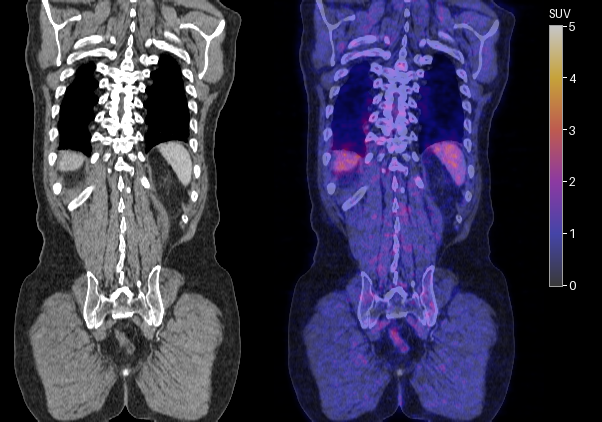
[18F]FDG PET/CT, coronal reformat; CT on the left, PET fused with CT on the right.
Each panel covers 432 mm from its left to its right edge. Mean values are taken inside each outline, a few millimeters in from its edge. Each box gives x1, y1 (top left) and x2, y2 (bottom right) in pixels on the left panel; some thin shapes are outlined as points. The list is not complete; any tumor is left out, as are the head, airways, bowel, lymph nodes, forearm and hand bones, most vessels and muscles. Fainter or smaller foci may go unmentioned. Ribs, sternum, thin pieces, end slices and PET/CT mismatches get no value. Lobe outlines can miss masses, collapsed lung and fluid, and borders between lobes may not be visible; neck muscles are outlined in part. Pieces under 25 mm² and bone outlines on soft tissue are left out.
The plane lies in the back part of the trunk.
| Structure | Location | Uptake |
|---|---|---|
| liver | x1=58 y1=152 x2=82 y2=172 | - |
| left lower lobe | x1=143 y1=56 x2=189 y2=151 | SUVmean about 0.7 |
| right lower lobe | x1=58 y1=64 x2=97 y2=155 | SUVmean about 0.8 |
| spleen | x1=159 y1=143 x2=191 y2=185 | SUVmean about 1.9 |
| left deep back muscles | x1=124 y1=176 x2=163 y2=280 and x1=133 y1=0 x2=154 y2=57 | SUVmean about 1.0 |
| right deep back muscles | x1=74 y1=159 x2=119 y2=290 and x1=107 y1=0 x2=129 y2=65 and x1=100 y1=148 x2=109 y2=153 | SUVmean about 1.0 |
| left gluteus maximus | x1=139 y1=293 x2=220 y2=417 | SUVmean about 0.8 |
| right gluteus maximus | x1=35 y1=291 x2=112 y2=417 | SUVmean about 0.8 |
| left gluteus medius | x1=159 y1=268 x2=182 y2=305 | SUVmean about 0.7 |
| right gluteus medius | x1=72 y1=276 x2=85 y2=299 | SUVmean about 1.0 |
| left ilium | x1=145 y1=264 x2=162 y2=325 | SUVmean about 1.3 |
| right ilium | x1=83 y1=272 x2=99 y2=327 | SUVmean about 1.1 |
| sacrum and coccyx | x1=94 y1=287 x2=151 y2=327 and x1=123 y1=369 x2=128 y2=374 | SUVmean about 0.9 |
| left scapula | outline 221,21 223,21 223,27 220,33 217,37 210,39 207,47 206,68 200,78 199,73 203,70 205,63 206,41 196,29 185,27 183,24 193,24 206,36 210,36 | - |
| right scapula | outline 42,0 47,0 47,5 49,9 51,20 54,23 61,24 64,23 67,19 70,19 71,17 76,17 77,15 79,17 79,20 68,20 62,27 60,27 57,30 57,40 59,45 59,61 60,62 59,65 57,65 56,63 56,58 59,51 57,43 55,40 54,28 52,24 49,22 46,9 44,8 | - |
| vertebrae (parts of 18 levels) | x1=130 y1=0 x2=135 y2=1 and x1=130 y1=9 x2=134 y2=16 and x1=130 y1=23 x2=133 y2=31 and x1=127 y1=36 x2=132 y2=46 and x1=110 y1=38 x2=114 y2=42 and x1=145 y1=39 x2=150 y2=46 and x1=124 y1=47 x2=132 y2=59 and x1=108 y1=51 x2=115 y2=59 and x1=140 y1=54 x2=146 y2=65 and x1=120 y1=60 x2=132 y2=70 and x1=105 y1=68 x2=142 y2=85 and x1=107 y1=84 x2=121 y2=98 and x1=124 y1=86 x2=138 y2=100 and x1=105 y1=98 x2=118 y2=117 and x1=124 y1=98 x2=133 y2=115 and x1=101 y1=114 x2=133 y2=134 and x1=100 y1=137 x2=136 y2=153 and x1=103 y1=154 x2=109 y2=160 and x1=129 y1=154 x2=135 y2=160 and x1=115 y1=158 x2=128 y2=170 and x1=129 y1=167 x2=133 y2=175 and x1=108 y1=169 x2=111 y2=172 and x1=118 y1=176 x2=123 y2=190 and x1=127 y1=188 x2=129 y2=192 and x1=118 y1=199 x2=123 y2=211 and x1=120 y1=218 x2=125 y2=232 and x1=119 y1=234 x2=125 y2=252 and x1=116 y1=253 x2=123 y2=271 and x1=119 y1=272 x2=123 y2=284 | SUVmean about 1.3 |
| right ribs | x1=74 y1=36 x2=100 y2=48 and outline 96,49 107,49 108,51 107,55 91,55 90,53 87,53 86,55 83,55 82,57 80,57 79,59 74,59 73,61 71,61 70,63 68,63 68,56 69,56 70,54 74,54 75,53 88,53 89,51 95,51 and x1=96 y1=64 x2=107 y2=74 and x1=60 y1=69 x2=72 y2=80 and x1=99 y1=79 x2=107 y2=87 and x1=55 y1=86 x2=64 y2=98 and x1=99 y1=94 x2=107 y2=104 and x1=51 y1=105 x2=58 y2=117 and x1=95 y1=111 x2=103 y2=121 and x1=49 y1=128 x2=57 y2=142 and x1=91 y1=133 x2=101 y2=142 and x1=49 y1=154 x2=55 y2=164 and x1=91 y1=154 x2=97 y2=162 and x1=53 y1=184 x2=60 y2=194 and outline 87,188 91,188 91,190 83,202 70,209 68,204 75,199 78,199 82,194 82,191 | - |
| left ribs | x1=164 y1=32 x2=178 y2=40 and outline 154,39 155,41 163,41 174,49 179,49 187,53 189,63 176,53 157,48 153,42 and x1=148 y1=54 x2=157 y2=63 and x1=183 y1=69 x2=191 y2=82 and x1=142 y1=69 x2=148 y2=76 and x1=138 y1=83 x2=144 y2=91 and x1=186 y1=86 x2=195 y2=97 and x1=133 y1=98 x2=141 y2=108 and x1=188 y1=101 x2=196 y2=113 and x1=134 y1=113 x2=142 y2=123 and x1=190 y1=120 x2=196 y2=132 and x1=135 y1=131 x2=142 y2=140 and x1=190 y1=139 x2=196 y2=151 and x1=138 y1=152 x2=143 y2=160 and x1=194 y1=165 x2=199 y2=177 and x1=141 y1=178 x2=148 y2=187 and x1=191 y1=191 x2=196 y2=202 and x1=182 y1=214 x2=187 y2=222 | - |